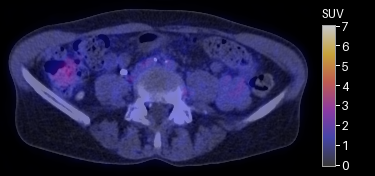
18F-FDG PET/CT, transverse slice; fused image.
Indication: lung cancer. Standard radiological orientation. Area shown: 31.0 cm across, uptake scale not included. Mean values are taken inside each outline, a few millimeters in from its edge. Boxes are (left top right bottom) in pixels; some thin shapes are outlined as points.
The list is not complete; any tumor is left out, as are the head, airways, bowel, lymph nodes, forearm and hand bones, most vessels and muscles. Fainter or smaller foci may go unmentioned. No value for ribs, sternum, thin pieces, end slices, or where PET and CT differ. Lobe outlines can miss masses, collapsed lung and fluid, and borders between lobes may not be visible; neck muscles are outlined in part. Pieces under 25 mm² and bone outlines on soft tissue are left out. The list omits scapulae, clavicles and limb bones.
Level of the iliac crests.
Anatomy and uptake:
- Stomach: (152 35 164 42)
- Left iliac artery: (165 60 178 70)
- Right iliac artery: (145 57 156 67)
- Right iliac vein: (131 68 141 77)
- Left deep back muscles: (165 128 221 159); SUVmean 0.8
- Right deep back muscles: (92 121 151 156); SUVmean 0.7
- Left psoas: (188 71 216 102); SUVmean 1.1
- Right psoas: (96 74 128 102); SUVmean 1.1
- Left hip bone: outline 283,91 285,91 283,98 266,115 254,121 243,122 244,119
- Right hip bone: outline 21,65 55,96 85,114 90,122 84,125 75,121 35,92 21,75; SUVmean 0.8
- Vertebrae (parts of two levels): outline 138,85 146,91 174,91 182,86 180,99 187,106 205,112 192,110 191,121 187,122 179,115 169,118 175,107 171,102 144,101 145,115 138,112 126,119 127,105 140,96 and (134 114 148 124) and (175 116 183 124) and (155 134 159 145); SUVmean 1.3